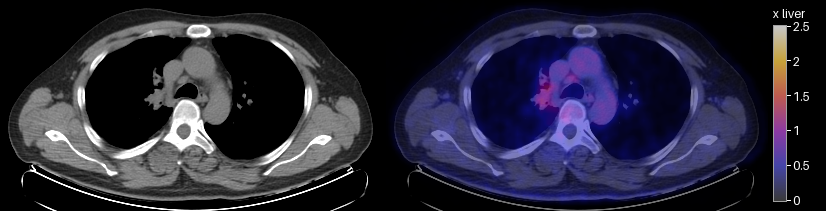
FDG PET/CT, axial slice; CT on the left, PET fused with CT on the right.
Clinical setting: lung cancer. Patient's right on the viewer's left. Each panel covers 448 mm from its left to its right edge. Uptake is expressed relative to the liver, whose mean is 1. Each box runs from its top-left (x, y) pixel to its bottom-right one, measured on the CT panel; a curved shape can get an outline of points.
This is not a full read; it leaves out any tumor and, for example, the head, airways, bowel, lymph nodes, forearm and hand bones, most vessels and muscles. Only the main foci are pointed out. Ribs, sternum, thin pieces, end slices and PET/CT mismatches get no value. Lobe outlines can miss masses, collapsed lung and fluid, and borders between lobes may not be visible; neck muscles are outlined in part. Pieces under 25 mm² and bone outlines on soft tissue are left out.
The slice passes through the chest.
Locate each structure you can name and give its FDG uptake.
Anatomy and uptake:
Lower lobe of the left lung: (204, 124) to (273, 159); about 0.2 x liver
Lower lobe of the right lung: (105, 132) to (153, 148)
Upper lobe of the left lung: (213, 35) to (303, 146); about 0.2 x liver
Upper lobe of the right lung: (85, 36) to (189, 138); about 0.2 x liver
Aorta: (183, 46) to (214, 77) and (203, 90) to (229, 125); about 0.7 x liver
Left paraspinal muscles: (185, 147) to (214, 171); about 0.3 x liver
Right paraspinal muscles: (148, 144) to (176, 173); about 0.4 x liver
Left scapula: outline (320, 135) (326, 135) (330, 138) (324, 144) (311, 144) (296, 158) (280, 163) (266, 173) (275, 164) (291, 159) (301, 153) (314, 138)
Right scapula: outline (51, 130) (60, 132) (77, 151) (104, 164) (114, 173) (108, 173) (100, 163) (78, 154) (65, 140) (52, 140) (46, 133)
Sternum: (187, 25) to (210, 36)
Vertebra: (164, 100) to (212, 153); about 0.7 x liver
Right ribs: (91, 53) to (104, 69) and (78, 88) to (84, 107) and (86, 127) to (100, 146) and outline (162, 133) (161, 137) (143, 152) (129, 157) (119, 157) (121, 153) (134, 149)
Left ribs: (273, 41) to (293, 59) and (304, 88) to (311, 113) and (198, 121) to (207, 137) and outline (290, 139) (289, 144) (274, 159) (267, 163) (260, 164) (266, 155) (272, 153)